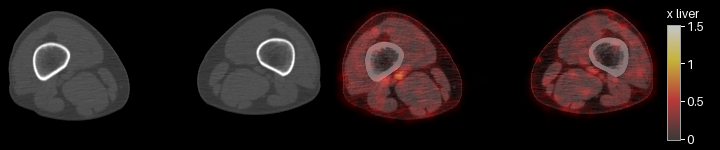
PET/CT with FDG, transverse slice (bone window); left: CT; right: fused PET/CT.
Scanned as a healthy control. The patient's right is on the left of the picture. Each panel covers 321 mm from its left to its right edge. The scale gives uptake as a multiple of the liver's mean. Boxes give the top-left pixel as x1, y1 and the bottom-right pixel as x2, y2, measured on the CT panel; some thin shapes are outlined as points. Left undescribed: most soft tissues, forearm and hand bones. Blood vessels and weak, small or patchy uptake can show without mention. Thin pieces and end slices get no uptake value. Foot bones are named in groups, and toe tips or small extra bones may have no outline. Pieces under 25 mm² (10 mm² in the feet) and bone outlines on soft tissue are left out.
The slice passes through the thighs.
[{"structure": "left femur", "location": "x1=256 y1=37 x2=295 y2=76", "uptake": "mean uptake 0.1 times the liver's"}, {"structure": "right femur", "location": "x1=32 y1=42 x2=70 y2=81", "uptake": "mean uptake 0.1 times the liver's"}]